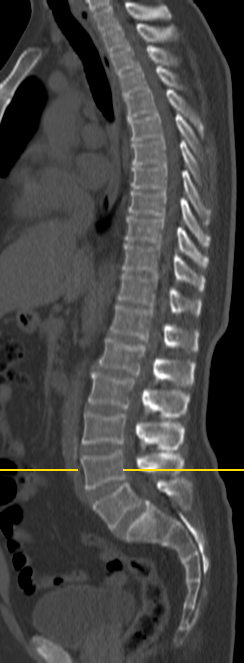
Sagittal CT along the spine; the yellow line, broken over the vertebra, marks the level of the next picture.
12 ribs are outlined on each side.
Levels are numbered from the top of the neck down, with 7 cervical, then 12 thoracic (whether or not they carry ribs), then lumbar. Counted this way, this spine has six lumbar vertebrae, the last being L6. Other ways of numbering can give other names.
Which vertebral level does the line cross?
The line runs through the body of L5.
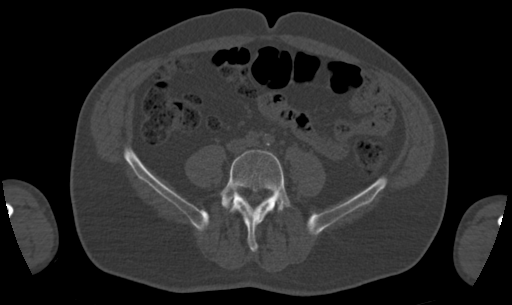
Axial CT, bone window.
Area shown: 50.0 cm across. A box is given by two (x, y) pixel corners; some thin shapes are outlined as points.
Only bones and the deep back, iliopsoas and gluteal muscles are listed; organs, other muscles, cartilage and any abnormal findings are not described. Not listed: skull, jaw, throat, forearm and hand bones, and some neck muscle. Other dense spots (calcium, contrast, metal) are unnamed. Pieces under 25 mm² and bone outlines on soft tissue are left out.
L5 vertebra: (221, 150)-(290, 249). Left ilium: outline (383, 175) (387, 175) (387, 183) (371, 202) (341, 215) (316, 235) (309, 234) (306, 228) (309, 216) (345, 203). The right ilium is at outline (124, 144) (131, 147) (142, 165) (164, 186) (207, 213) (207, 229) (198, 231) (187, 215) (135, 174) (124, 158). Left deep back muscles: (261, 213)-(310, 269). The right deep back muscles are at (204, 210)-(243, 265). Right gluteus medius at outline (126, 172) (133, 173) (161, 198) (173, 204) (187, 218) (187, 225) (177, 225) (147, 205) (127, 183). Left psoas: (286, 149)-(323, 194). Right psoas: (188, 146)-(225, 186).